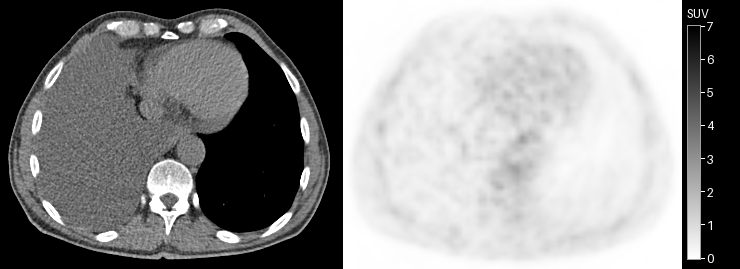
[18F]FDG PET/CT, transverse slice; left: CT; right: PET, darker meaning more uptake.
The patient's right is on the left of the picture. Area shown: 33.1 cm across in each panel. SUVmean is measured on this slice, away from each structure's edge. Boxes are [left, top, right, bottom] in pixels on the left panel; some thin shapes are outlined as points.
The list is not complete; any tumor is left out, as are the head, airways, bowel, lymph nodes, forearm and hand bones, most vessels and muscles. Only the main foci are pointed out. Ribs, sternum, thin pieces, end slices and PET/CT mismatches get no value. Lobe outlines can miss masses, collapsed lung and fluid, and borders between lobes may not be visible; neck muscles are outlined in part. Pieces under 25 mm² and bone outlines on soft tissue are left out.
Chest.
Left lower lobe [196, 85, 303, 232]: SUVmean 0.4. Left upper lobe [228, 33, 289, 92]: SUVmean 0.3. Myocardium, [190, 48, 249, 125], SUVmean 1.2. The right atrium is at [142, 82, 161, 98]. The left ventricle is at [211, 57, 242, 105], SUVmean 1.2. Right ventricle [150, 40, 226, 99]: SUVmean 1.2. Aorta, [177, 134, 204, 164], SUVmean 1.2. The inferior vena cava is at [139, 99, 162, 118], SUVmean 1.1. The left deep back muscles are at [173, 217, 216, 247], SUVmean 0.8. Right deep back muscles, [122, 216, 162, 244], SUVmean 0.6. Sternum: [163, 32, 177, 38]. Vertebrae (parts of two levels), [148, 160, 192, 207] and [151, 207, 186, 233], SUVmean 1.8. The right ribs are at [45, 62, 62, 85] and [33, 111, 41, 132] and [31, 154, 38, 175] and [42, 200, 61, 222] and [96, 231, 117, 241]. Left ribs at [280, 63, 298, 92] and [300, 117, 309, 141] and [300, 166, 309, 187] and [193, 194, 197, 205] and [264, 213, 292, 235] and [217, 231, 239, 242].